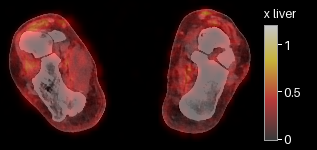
PET/CT with FDG, axial view; PET fused with CT.
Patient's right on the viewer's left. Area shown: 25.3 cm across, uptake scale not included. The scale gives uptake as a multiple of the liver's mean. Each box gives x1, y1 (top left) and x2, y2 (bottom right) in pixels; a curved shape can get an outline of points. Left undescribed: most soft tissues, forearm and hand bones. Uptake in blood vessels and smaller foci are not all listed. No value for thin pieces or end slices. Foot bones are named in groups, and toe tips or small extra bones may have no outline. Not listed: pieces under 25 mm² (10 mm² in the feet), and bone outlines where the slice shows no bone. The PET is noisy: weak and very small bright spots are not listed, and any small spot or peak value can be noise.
The slice passes through the ankles or feet.
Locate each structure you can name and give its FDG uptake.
| Structure | Location | Uptake |
|---|---|---|
| left tarsal bones | x1=180 y1=25 x2=234 y2=119 | mean uptake 0.1 times the liver's |
| right tarsal bones | x1=20 y1=30 x2=85 y2=121 | mean uptake 0.1 times the liver's |